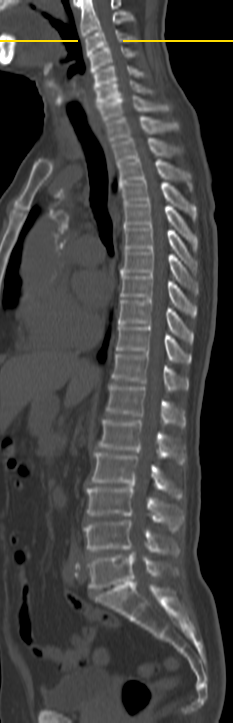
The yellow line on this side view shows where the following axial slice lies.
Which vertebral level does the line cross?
The slice is at C3.
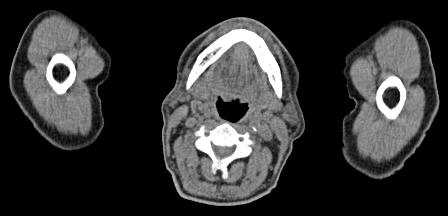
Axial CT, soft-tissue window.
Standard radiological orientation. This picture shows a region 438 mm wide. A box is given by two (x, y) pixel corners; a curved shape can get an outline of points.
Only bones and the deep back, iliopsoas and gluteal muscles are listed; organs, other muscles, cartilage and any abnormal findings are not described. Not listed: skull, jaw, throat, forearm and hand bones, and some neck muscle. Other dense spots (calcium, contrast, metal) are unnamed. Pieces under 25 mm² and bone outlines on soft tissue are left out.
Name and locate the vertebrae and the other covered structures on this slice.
Structures:
- C3 vertebra: (195, 125)-(252, 178)
- Left humerus: (377, 75)-(405, 118)
- Right humerus: (46, 53)-(75, 93)